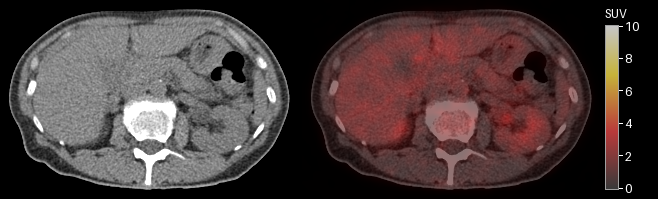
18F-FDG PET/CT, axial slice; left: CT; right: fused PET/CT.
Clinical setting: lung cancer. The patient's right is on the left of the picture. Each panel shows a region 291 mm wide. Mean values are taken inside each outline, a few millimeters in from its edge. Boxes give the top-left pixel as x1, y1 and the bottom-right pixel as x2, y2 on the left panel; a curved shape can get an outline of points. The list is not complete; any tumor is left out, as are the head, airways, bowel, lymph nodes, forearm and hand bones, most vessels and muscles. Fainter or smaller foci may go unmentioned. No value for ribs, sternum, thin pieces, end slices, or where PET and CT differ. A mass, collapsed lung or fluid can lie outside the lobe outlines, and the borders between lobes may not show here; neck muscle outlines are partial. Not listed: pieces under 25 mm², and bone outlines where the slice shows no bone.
The slice passes through the abdomen.
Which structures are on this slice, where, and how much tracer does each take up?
Structures:
- Gallbladder: x1=99 y1=61 x2=109 y2=72
- Left kidney: x1=192 y1=106 x2=248 y2=151; mean SUV 2.0
- Liver: x1=33 y1=26 x2=203 y2=143; mean SUV 1.7
- Pancreas: x1=124 y1=56 x2=201 y2=88; mean SUV 1.5
- Stomach with its contents: x1=190 y1=36 x2=227 y2=74; mean SUV 1.4
- Aorta: x1=148 y1=80 x2=166 y2=95; mean SUV 1.5
- IVC: x1=121 y1=80 x2=144 y2=95; mean SUV 1.2
- Left paraspinal muscles: x1=155 y1=158 x2=220 y2=183; mean SUV 0.7
- Right paraspinal muscles: x1=78 y1=155 x2=144 y2=182; mean SUV 0.7
- Left psoas muscle: x1=175 y1=116 x2=186 y2=145
- Right psoas muscle: x1=112 y1=118 x2=124 y2=145; mean SUV 1.0
- Vertebra: x1=124 y1=103 x2=175 y2=142 and outline 136,149 141,150 145,155 154,155 161,150 169,150 180,156 168,152 163,159 156,159 151,166 151,180 149,183 145,183 147,164 141,157 135,156; mean SUV 1.7
- Right ribs: x1=28 y1=81 x2=35 y2=92 and x1=33 y1=116 x2=41 y2=129
- Left ribs: x1=267 y1=87 x2=274 y2=100 and x1=255 y1=124 x2=263 y2=135